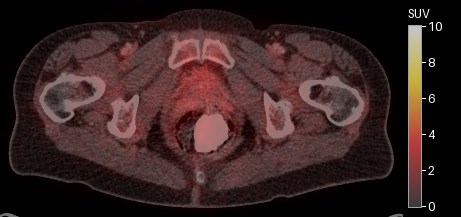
[18F]FDG PET/CT, transverse slice; fused image.
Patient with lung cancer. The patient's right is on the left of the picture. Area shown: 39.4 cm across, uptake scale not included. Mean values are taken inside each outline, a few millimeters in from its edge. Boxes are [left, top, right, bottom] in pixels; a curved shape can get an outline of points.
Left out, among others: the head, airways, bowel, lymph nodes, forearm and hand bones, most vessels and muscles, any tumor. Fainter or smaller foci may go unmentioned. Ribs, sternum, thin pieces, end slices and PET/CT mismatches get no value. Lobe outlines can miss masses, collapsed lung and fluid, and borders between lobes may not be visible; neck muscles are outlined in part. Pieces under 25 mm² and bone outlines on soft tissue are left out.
The slice passes through the pelvis.
[{"structure": "left gluteus maximus", "location": "[216, 132, 353, 189]", "uptake": "SUVmean about 0.8"}, {"structure": "right gluteus maximus", "location": "[51, 125, 181, 186]", "uptake": "SUVmean about 0.8"}, {"structure": "left iliopsoas", "location": "[289, 55, 318, 74]", "uptake": "SUVmean about 0.9"}, {"structure": "right iliopsoas", "location": "[86, 53, 116, 71]", "uptake": "SUVmean about 0.9"}, {"structure": "left ischium", "location": "[263, 93, 293, 137]", "uptake": "SUVmean about 1.2"}, {"structure": "left pubic bone", "location": "[202, 38, 233, 68]", "uptake": "SUVmean about 1.9"}, {"structure": "right ischium", "location": "[108, 95, 138, 137]", "uptake": "SUVmean about 1.3"}, {"structure": "right pubic bone", "location": "[168, 33, 199, 68]", "uptake": "SUVmean about 1.8"}, {"structure": "coccyx or lowest sacrum", "location": "[197, 172, 204, 181]"}, {"structure": "left femur", "location": "[299, 77, 363, 125]", "uptake": "SUVmean about 0.6"}, {"structure": "right femur", "location": "[39, 73, 104, 122]", "uptake": "SUVmean about 0.6"}]